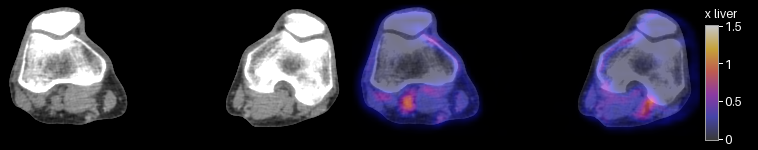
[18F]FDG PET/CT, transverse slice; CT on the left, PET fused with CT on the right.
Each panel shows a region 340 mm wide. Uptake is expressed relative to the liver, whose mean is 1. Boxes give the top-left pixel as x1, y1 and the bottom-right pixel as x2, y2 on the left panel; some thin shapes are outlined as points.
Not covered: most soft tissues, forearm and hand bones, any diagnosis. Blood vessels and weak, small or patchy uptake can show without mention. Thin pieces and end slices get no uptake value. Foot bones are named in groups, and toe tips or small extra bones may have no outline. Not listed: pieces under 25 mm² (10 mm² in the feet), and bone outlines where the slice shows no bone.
Level of the knees.
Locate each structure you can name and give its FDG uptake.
Left femur x1=245 y1=31 x2=332 y2=105: mean uptake 0.1 times the liver's. Right femur, x1=19 y1=32 x2=105 y2=93, mean uptake 0.1 times the liver's. Left patella, x1=285 y1=13 x2=323 y2=36, mean uptake 0.2 times the liver's. Right patella, x1=33 y1=11 x2=78 y2=35, mean uptake 0.2 times the liver's.